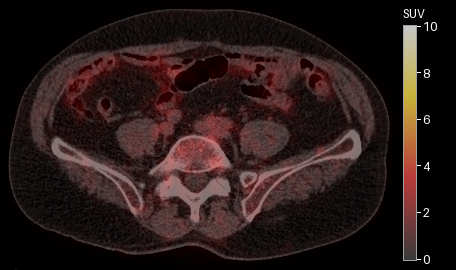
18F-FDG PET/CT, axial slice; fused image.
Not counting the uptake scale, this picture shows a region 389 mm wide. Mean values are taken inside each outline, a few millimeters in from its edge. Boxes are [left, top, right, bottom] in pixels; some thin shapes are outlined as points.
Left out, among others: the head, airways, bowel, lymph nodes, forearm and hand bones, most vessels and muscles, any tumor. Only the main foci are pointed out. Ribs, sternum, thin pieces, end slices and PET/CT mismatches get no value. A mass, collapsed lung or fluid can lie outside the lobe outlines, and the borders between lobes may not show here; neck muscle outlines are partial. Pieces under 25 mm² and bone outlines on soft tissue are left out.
Pelvic level.
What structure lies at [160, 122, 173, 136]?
Right iliac vein.
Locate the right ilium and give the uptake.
Outline 54,137 94,162 127,177 142,199 142,210 132,213 120,189 107,176 57,156 51,148; SUVmean 0.9.
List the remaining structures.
Left gluteus medius: [266, 160, 348, 207]; SUVmean 0.6
Vertebra: [151, 135, 228, 174] and outline 172,178 194,194 204,191 211,182 216,182 227,194 209,194 197,208 199,218 194,221 191,206 184,199 177,194 165,198 163,192 171,187; SUVmean 1.7
Left ilium: outline 349,129 354,129 359,135 361,151 357,156 328,159 288,174 265,195 251,221 246,221 241,200 251,193 260,174 304,162 330,148; SUVmean 1.0
Sacrum: [240, 171, 256, 187]
Right deep back muscles: [145, 197, 188, 234]; SUVmean 0.8
Right gluteus medius: [57, 162, 122, 207]; SUVmean 0.6
Left iliac artery: [206, 117, 233, 128]
Right iliac artery: [166, 109, 180, 122]
Right psoas: [118, 120, 157, 154]; SUVmean 0.9
Left iliacus: [269, 157, 297, 168]
Left psoas: [240, 120, 285, 156]; SUVmean 0.8
Left iliac vein: [194, 122, 231, 137]; SUVmean 1.6
Left deep back muscles: [203, 199, 240, 236]; SUVmean 0.8